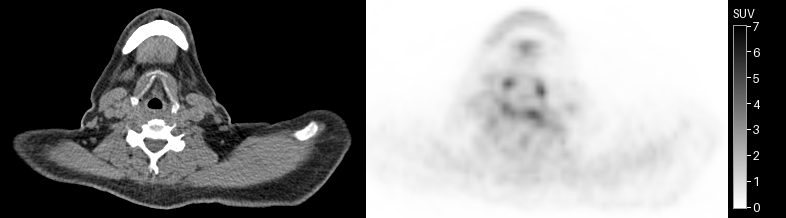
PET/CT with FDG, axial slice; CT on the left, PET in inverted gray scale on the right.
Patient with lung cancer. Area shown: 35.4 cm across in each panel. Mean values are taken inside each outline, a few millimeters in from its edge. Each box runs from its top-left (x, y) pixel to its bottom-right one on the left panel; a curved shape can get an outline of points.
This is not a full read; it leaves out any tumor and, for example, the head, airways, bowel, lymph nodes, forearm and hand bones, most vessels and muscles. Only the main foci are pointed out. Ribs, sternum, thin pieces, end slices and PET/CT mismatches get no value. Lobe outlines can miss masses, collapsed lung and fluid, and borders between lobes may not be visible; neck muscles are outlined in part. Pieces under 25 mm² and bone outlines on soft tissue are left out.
Level of the middle cervical spine.
Anatomy and uptake:
Left deep back muscles (part): (162, 155) to (187, 177); SUVmean about 1.2
Right deep back muscles (part): (119, 157) to (141, 173)
Left clavicle: (294, 122) to (316, 139)
Cervical vertebrae (parts of two levels): (148, 120) to (164, 125) and outline (145, 124) (151, 132) (169, 126) (173, 137) (183, 134) (179, 138) (184, 144) (181, 150) (170, 148) (156, 158) (156, 173) (150, 170) (150, 155) (141, 146) (131, 145) (127, 139) (128, 131) (141, 134)
There is a focus of increased uptake at the level of the middle of the neck, left of the midline, in front of the spine (peak SUV 4.6 in this picture), at (169, 82) to (179, 98). A focus of increased uptake lies at the level of the middle of the neck, near the midline, in front of the spine, at (134, 101) to (180, 126); peak SUV 4.5 in this picture. There is a focus of increased uptake at the level of the middle of the neck, right of the midline, in front of the spine (peak SUV 4.3 in this picture), at (136, 78) to (149, 89). Focal uptake at the level of the middle of the neck, over 4 cm in front of the spine, near the midline, at (154, 43) to (164, 52): peak SUV 3.1 in this picture.